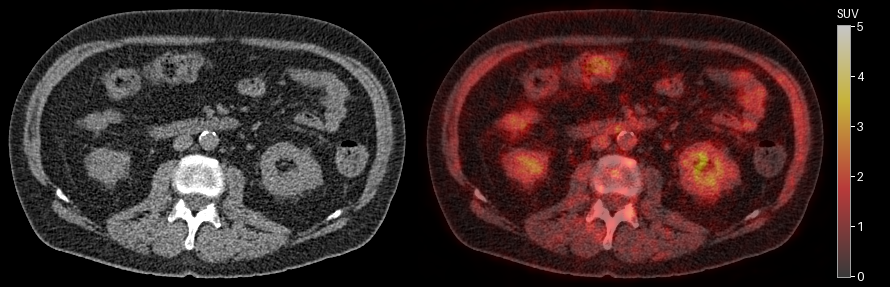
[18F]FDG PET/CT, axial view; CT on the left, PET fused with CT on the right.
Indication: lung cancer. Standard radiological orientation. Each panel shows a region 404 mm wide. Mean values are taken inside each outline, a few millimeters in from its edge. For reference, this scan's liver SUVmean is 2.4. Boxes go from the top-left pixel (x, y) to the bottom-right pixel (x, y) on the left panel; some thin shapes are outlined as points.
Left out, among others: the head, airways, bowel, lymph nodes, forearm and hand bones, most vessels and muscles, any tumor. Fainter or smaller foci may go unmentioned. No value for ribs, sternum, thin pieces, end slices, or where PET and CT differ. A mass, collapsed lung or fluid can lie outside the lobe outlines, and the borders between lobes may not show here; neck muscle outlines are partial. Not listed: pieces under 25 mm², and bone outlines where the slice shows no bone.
The slice passes through the abdomen.
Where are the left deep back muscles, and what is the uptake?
At (200, 219) to (280, 260); SUVmean about 0.8.
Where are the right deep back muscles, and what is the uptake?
At (112, 213) to (183, 254); SUVmean about 0.9.
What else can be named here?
Aorta: (198, 131) to (219, 149); SUVmean about 1.4, below the liver
Left psoas: (226, 167) to (242, 206); SUVmean about 0.7
Right psoas: (152, 162) to (171, 201); SUVmean about 1.0
Right kidney: (86, 148) to (129, 183); SUVmean about 2.0, below the liver
Vertebrae (parts of two levels): (176, 154) to (222, 195) and (169, 199) to (183, 221) and (207, 202) to (220, 226) and outline (183, 208) (189, 210) (192, 218) (195, 218) (200, 211) (208, 211) (209, 220) (201, 221) (197, 225) (192, 236) (192, 246) (189, 249) (186, 246) (189, 222) (180, 217)
Right rib: (56, 190) to (68, 201)
Left kidney: (260, 142) to (320, 195); SUVmean about 2.0, below the liver
Inferior vena cava: (173, 134) to (192, 150); SUVmean about 1.7, below the liver
Left rib: (327, 210) to (340, 218)